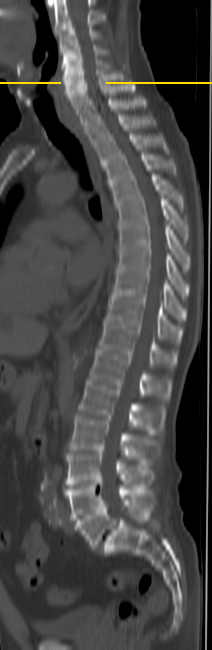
The yellow line on this side view shows where the following axial slice lies.
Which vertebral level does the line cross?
The line crosses the C6 vertebral body.
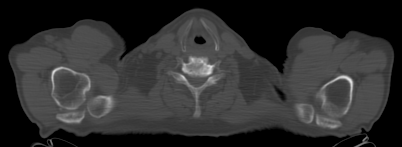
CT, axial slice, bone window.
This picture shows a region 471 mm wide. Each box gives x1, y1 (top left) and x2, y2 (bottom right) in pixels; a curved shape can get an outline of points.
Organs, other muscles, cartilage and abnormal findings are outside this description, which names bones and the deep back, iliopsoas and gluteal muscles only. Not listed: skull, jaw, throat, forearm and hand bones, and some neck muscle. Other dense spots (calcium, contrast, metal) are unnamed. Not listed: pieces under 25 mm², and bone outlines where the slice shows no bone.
Anatomy:
C6 vertebra: x1=177 y1=57 x2=219 y2=75 and x1=197 y1=82 x2=215 y2=98 and x1=180 y1=82 x2=195 y2=97
Part of C7: outline 169,71 181,74 191,86 196,88 213,75 223,73 224,76 215,81 206,82 196,92 199,114 195,116 195,90 168,74
Left clavicle: x1=297 y1=105 x2=313 y2=122
Right clavicle: x1=87 y1=96 x2=114 y2=116
Left humerus: x1=317 y1=74 x2=353 y2=118
Right humerus: x1=51 y1=66 x2=90 y2=110
Left scapula: x1=314 y1=110 x2=339 y2=127
Right scapula: x1=57 y1=103 x2=87 y2=122
Left deep back muscles (part): x1=205 y1=93 x2=226 y2=114
Right deep back muscles (part): x1=164 y1=88 x2=189 y2=112